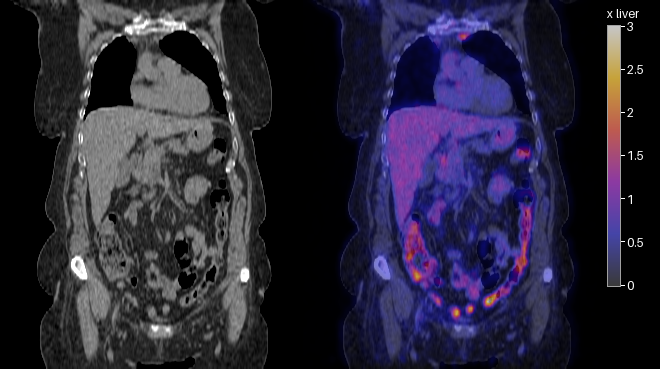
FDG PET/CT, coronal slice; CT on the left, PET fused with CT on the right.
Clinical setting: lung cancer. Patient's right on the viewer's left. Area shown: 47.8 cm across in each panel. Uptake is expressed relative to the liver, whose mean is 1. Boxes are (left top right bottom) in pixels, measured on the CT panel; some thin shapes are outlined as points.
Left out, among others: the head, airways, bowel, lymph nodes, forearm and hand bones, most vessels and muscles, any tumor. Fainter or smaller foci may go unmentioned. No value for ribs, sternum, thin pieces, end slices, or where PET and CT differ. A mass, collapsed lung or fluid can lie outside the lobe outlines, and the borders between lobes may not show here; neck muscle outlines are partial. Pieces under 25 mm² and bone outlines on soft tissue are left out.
The plane lies in the middle of the trunk.
Anatomy and uptake:
Gallbladder: (116 159 129 187); mean uptake 0.4 times the liver's
Liver: outline 102,106 131,106 132,109 146,109 147,113 155,113 156,116 174,116 175,119 202,119 202,121 201,124 196,124 195,127 188,127 187,130 177,130 176,133 169,133 168,137 154,137 151,143 146,143 146,138 148,137 147,128 139,130 135,134 135,143 129,147 126,155 118,163 118,177 110,191 107,209 102,218 99,219 99,224 95,224 92,218 92,203 90,202 89,181 86,174 83,131 86,116 92,112 92,109 101,109; here 1.0 times the whole liver's mean
Right lower lobe: (86 109 88 112)
Right middle lobe: (88 72 132 108); mean uptake 0.2 times the liver's
Left upper lobe: outline 175,31 187,31 188,34 194,34 198,43 205,47 209,55 212,56 220,78 220,87 225,100 225,112 220,112 220,109 214,105 209,84 198,74 193,74 190,68 186,68 181,62 177,62 177,59 173,58 172,55 166,55 163,47 160,46 160,41 163,38 168,38 169,34 174,34; mean uptake 0.2 times the liver's
Right upper lobe: (95 38 135 74); mean uptake 0.3 times the liver's
Pancreas: outline 173,138 178,138 181,141 181,146 187,147 188,152 182,155 181,152 172,152 166,146 154,166 155,183 152,184 152,187 149,187 148,183 141,183 137,175 145,153 148,153 152,147 159,147 160,144 165,144 166,141 172,141; mean uptake 0.7 times the liver's
Stomach: (187 122 212 152); mean uptake 0.9 times the liver's
Myocardium: (165 75 209 115); mean uptake 0.5 times the liver's
Right atrium: (128 72 151 108); mean uptake 0.7 times the liver's
Left ventricle: (177 81 206 112); mean uptake 0.6 times the liver's
Right ventricle: (152 69 180 112); mean uptake 0.6 times the liver's
Aorta: (137 53 161 83); mean uptake 0.8 times the liver's
Right external iliac or femoral artery: (112 306 118 324)
Portal and splenic vein: (139 131 144 137)
Pulmonary artery: (158 59 177 71); mean uptake 0.7 times the liver's
Left iliopsoas: (224 281 234 305)
Right iliopsoas: (88 275 110 318); mean uptake 0.4 times the liver's
Left ilium: (240 269 248 280)
Right ilium: (71 256 86 277); mean uptake 0.6 times the liver's
Right pubic bone near the pubic tubercle: (152 325 157 330)
Right clavicle: (135 19 140 24)
Sternum: (139 19 170 33)
Right ribs: (111 34 119 37) and (101 44 106 49) and (91 56 96 62) and (87 72 91 77) and (85 91 89 96) and (80 109 84 118) and (78 131 82 143) and (78 153 84 162)
Left ribs: (190 31 198 37) and (203 44 208 49) and (213 56 218 62) and (220 72 223 80) and (224 91 228 99) and (229 113 234 124) and (233 138 236 149)
Focal uptake in the chest, near the midline, next to the left upper lobe and the sternum, at (157 34 163 40): peak uptake 1.8 times the liver's mean.
There is increased uptake outside the named organs at (182 294 192 302) and (111 272 116 277) (highest among them: peak above 3 times the liver's mean, the top of the scale). Uptake is also increased at (152 310 154 315) and (166 306 168 312) (highest among them: peak uptake 2.5 times the liver's mean).